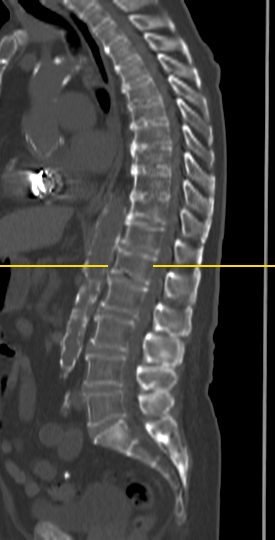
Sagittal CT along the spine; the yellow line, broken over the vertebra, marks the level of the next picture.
The line crosses the L1 vertebral body.
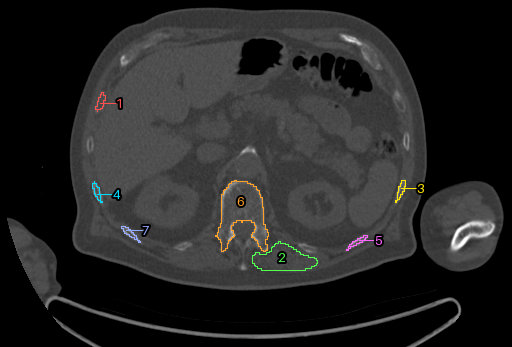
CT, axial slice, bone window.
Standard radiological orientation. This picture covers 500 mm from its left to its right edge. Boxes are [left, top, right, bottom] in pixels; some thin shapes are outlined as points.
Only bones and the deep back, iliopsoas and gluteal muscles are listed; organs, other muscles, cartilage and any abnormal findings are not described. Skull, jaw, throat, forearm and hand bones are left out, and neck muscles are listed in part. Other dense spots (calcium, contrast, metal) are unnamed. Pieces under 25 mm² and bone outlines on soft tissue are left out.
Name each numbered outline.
1: right 8th rib
2: left deep back muscles
3: left 10th rib
4: right 10th rib
5: left 11th rib
6: L1 vertebra
7: right 11th rib
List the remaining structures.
Part of T12: [246, 240, 251, 245]
Left 8th rib: [394, 90, 404, 108]
Left 9th rib: [403, 132, 408, 148]
Left 12th rib: [298, 243, 316, 251]
Right 9th rib: [87, 137, 93, 151]
Right 12th rib: [174, 243, 190, 250]
Left humerus: [450, 219, 494, 253]
Right deep back muscles: [172, 243, 236, 268]